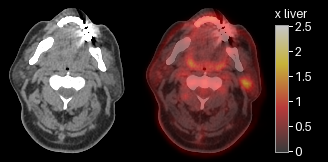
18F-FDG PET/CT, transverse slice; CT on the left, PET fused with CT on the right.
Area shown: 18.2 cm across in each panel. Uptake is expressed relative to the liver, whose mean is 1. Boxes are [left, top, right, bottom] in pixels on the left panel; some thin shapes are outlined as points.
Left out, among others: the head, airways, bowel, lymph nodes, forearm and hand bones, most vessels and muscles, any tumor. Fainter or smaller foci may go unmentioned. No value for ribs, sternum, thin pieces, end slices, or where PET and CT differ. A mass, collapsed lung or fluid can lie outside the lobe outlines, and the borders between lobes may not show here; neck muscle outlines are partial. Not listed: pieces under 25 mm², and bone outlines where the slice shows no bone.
Level of the upper cervical spine.
The cervical vertebra is at [50, 75, 84, 89] and [62, 97, 69, 108], mean uptake 0.8 times the liver's.